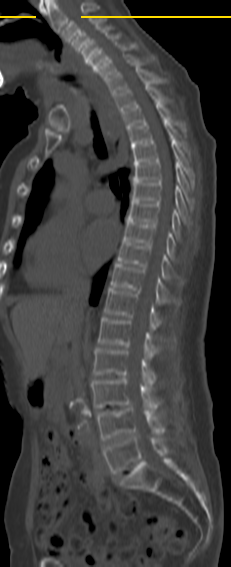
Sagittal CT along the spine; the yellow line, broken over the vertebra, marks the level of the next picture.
Level: C2.
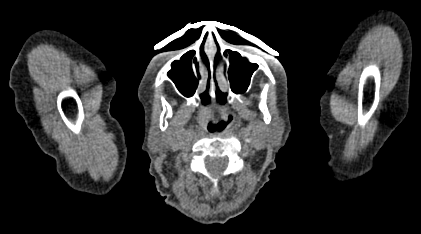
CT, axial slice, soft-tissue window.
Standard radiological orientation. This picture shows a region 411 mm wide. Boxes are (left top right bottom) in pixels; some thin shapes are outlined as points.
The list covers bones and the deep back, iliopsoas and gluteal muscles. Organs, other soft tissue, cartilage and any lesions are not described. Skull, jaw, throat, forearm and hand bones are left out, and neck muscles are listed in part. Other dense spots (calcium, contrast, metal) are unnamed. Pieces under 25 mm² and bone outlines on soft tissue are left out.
Structures:
- C2 vertebra: (192 138 242 175)
- Part of C3: (212 179 216 190) and (191 162 196 169)
- Left humerus: (357 63 379 127)
- Right humerus: (57 88 84 134)